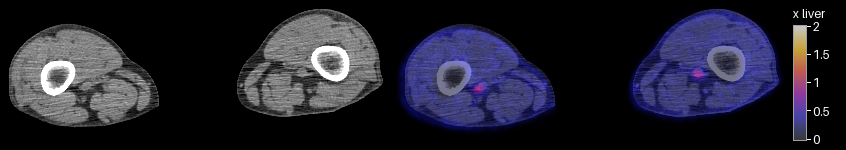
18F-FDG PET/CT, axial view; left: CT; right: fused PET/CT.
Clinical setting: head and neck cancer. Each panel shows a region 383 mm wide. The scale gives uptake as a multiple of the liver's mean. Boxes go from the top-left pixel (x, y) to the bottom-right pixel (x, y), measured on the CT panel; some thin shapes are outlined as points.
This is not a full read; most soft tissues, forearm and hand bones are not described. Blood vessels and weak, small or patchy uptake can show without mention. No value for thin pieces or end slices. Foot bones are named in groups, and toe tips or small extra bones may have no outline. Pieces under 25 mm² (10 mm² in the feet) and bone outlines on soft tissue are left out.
Thigh level.
Anatomy and uptake:
Left femur: (311, 46) to (349, 81); mean uptake 0.1 times the liver's
Right femur: (40, 60) to (74, 95); mean uptake 0.1 times the liver's